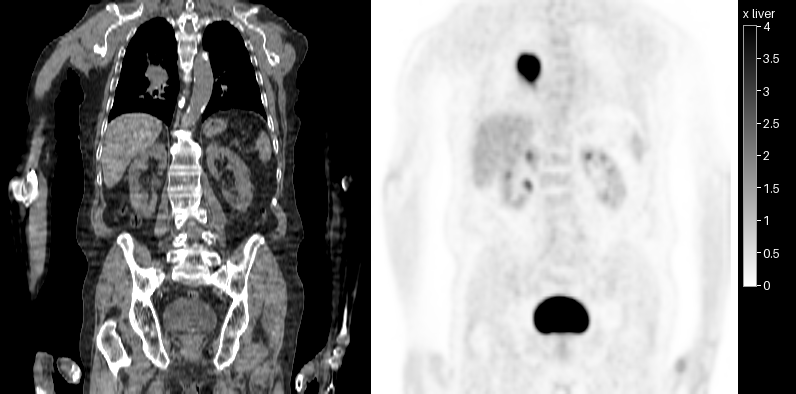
18F-FDG PET/CT, coronal slice; left: CT; right: PET, darker meaning more uptake.
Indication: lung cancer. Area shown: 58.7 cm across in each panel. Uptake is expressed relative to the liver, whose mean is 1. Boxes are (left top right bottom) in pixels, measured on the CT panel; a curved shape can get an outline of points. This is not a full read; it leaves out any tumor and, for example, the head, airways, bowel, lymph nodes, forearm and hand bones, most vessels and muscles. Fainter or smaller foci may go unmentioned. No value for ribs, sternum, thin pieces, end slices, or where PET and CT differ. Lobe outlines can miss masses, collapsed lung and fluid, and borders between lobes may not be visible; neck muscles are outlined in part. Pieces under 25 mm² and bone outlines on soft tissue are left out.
The plane lies in the back part of the trunk.
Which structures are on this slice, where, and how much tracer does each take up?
[{"structure": "urinary bladder", "location": "(164 303 215 330)", "uptake": "peak above 4 times the liver's mean, the top of the scale"}, {"structure": "left kidney", "location": "(206 144 252 209)", "uptake": "mean uptake 0.9 times the liver's"}, {"structure": "right kidney", "location": "(128 144 166 215)", "uptake": "mean uptake 1.0 times the liver's"}, {"structure": "liver", "location": "(102 113 162 187)", "uptake": "mean uptake on this slice 1.1 times the whole liver's mean"}, {"structure": "left lower lobe", "location": "(202 50 265 121)", "uptake": "mean uptake 0.3 times the liver's"}, {"structure": "right lower lobe", "location": "(109 63 178 124)", "uptake": "mean uptake 0.4 times the liver's"}, {"structure": "right middle lobe", "location": "(117 84 123 87)"}, {"structure": "left upper lobe", "location": "(203 22 252 71)", "uptake": "mean uptake 0.2 times the liver's"}, {"structure": "right upper lobe", "location": "(119 19 176 83)", "uptake": "mean uptake 0.3 times the liver's"}, {"structure": "spleen", "location": "(254 131 271 162)", "uptake": "mean uptake 0.8 times the liver's"}, {"structure": "stomach", "location": "(204 119 225 137)", "uptake": "mean uptake 0.4 times the liver's"}, {"structure": "aorta", "location": "(185 53 212 124)", "uptake": "mean uptake 0.7 times the liver's"}, {"structure": "left deep back muscles", "location": "(195 0 210 15)", "uptake": "mean uptake 0.5 times the liver's"}, {"structure": "right deep back muscles", "location": "(167 0 183 15)", "uptake": "mean uptake 0.6 times the liver's"}, {"structure": "left gluteus maximus", "location": "(251 366 269 393) and (264 306 283 327)", "uptake": "mean uptake 0.3 times the liver's"}, {"structure": "left gluteus medius", "location": "(251 247 284 315)", "uptake": "mean uptake 0.3 times the liver's"}, {"structure": "right gluteus medius", "location": "(96 244 125 324)", "uptake": "mean uptake 0.4 times the liver's"}, {"structure": "left gluteus minimus", "location": "(250 303 255 315)"}, {"structure": "right gluteus minimus", "location": "(119 285 131 321)"}, {"structure": "left psoas", "location": "(203 175 225 237)", "uptake": "mean uptake 0.2 times the liver's"}, {"structure": "left iliopsoas", "location": "(234 253 237 255)"}, {"structure": "right psoas", "location": "(156 191 169 240)", "uptake": "mean uptake 0.3 times the liver's"}, {"structure": "right iliacus", "location": "(136 250 149 265)"}, {"structure": "left hip bone", "location": "outline 253,235 260,235 263,238 263,243 256,250 247,275 247,324 245,330 239,335 239,346 232,362 229,362 224,368 216,368 213,360 218,352 221,331 233,302 233,297 226,293 228,263 231,263 232,266 240,265 244,259 246,244", "uptake": "mean uptake 0.3 times the liver's"}, {"structure": "right ilium, acetabulum and ischium", "location": "outline 119,235 129,235 131,238 132,255 136,265 140,269 153,269 155,287 152,293 149,294 148,299 156,316 159,337 167,356 166,368 160,368 159,365 155,365 149,359 149,356 144,352 142,338 139,334 136,334 131,324 129,313 132,302 133,278 122,252 122,247 117,243", "uptake": "mean uptake 0.3 times the liver's"}, {"structure": "sacrum", "location": "(171 266 227 290) and (155 269 164 284)", "uptake": "mean uptake 0.4 times the liver's"}, {"structure": "right femur", "location": "(97 322 129 377)", "uptake": "mean uptake 0.2 times the liver's"}, {"structure": "left humerus", "location": "(342 178 345 190)"}, {"structure": "right humerus", "location": "(25 172 37 196)", "uptake": "mean uptake 0.2 times the liver's"}, {"structure": "left scapula", "location": "outline 234,9 236,13 248,13 249,9 255,9 253,15 249,15 246,19 247,24 261,28 265,38 264,46 266,52 274,53 275,56 278,56 276,65 270,65 268,62 264,52 262,34 258,33 257,30 252,30 251,27 247,27 240,18 234,15", "uptake": "mean uptake 0.4 times the liver's"}, {"structure": "right scapula", "location": "outline 107,6 117,6 120,16 132,16 140,6 142,8 141,15 138,15 137,18 130,18 125,24 119,24 118,27 111,28 107,34 104,55 100,55 99,52 94,52 95,44 97,47 103,47 106,31 118,21 113,12 108,12"}, {"structure": "vertebrae (parts of 13 levels)", "location": "(186 0 192 12) and (179 13 197 21) and (177 19 187 37) and (193 19 205 30) and (190 34 194 37) and (178 38 196 52) and (179 53 194 65) and (182 66 191 77) and (175 134 197 149) and (170 150 200 168) and (168 172 200 190) and (170 194 200 215) and (175 213 187 227) and (192 213 206 221) and (202 231 214 243) and (173 235 186 246) and (199 247 202 249) and (167 250 219 268)", "uptake": "mean uptake 0.7 times the liver's"}, {"structure": "right ribs", "location": "(168 19 175 24) and (127 28 135 40) and (119 50 124 55) and (115 63 120 71) and (111 78 116 90) and (106 100 112 112) and (101 122 106 137) and (97 147 101 158) and (97 175 100 183)"}, {"structure": "left ribs", "location": "(204 19 212 24) and (231 22 242 30) and (198 34 200 40) and (245 41 252 49) and (251 56 256 65) and (256 72 261 83) and (262 94 266 105) and (268 116 273 130) and (273 141 277 152) and (277 169 280 180) and (273 197 276 202)"}]
On PET there is increased uptake at (216 153 218 158), in or next to the left kidney (peak uptake 2.1 times the liver's mean). On PET there is increased uptake at (155 181 159 187) and (157 153 159 158), in or next to the right kidney (highest among them: peak uptake 2.4 times the liver's mean).
Focal uptake in the right lung field, in or next to the right upper lobe, at (144 53 170 87): peak above 4 times the liver's mean, the top of the scale.